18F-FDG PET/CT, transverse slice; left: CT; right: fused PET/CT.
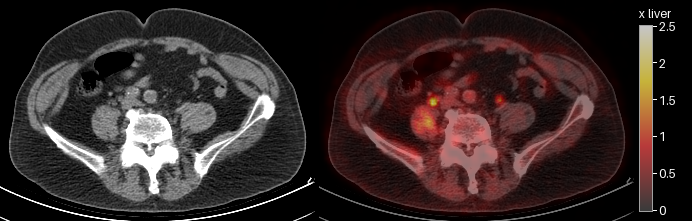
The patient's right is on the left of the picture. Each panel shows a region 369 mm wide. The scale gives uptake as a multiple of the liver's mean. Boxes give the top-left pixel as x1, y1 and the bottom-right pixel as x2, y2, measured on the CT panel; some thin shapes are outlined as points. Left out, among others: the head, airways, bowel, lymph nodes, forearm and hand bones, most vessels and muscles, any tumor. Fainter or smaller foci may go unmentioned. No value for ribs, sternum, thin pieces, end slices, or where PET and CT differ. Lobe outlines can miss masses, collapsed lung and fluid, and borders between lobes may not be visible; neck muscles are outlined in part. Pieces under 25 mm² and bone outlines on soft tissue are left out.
Level of the iliac crests.
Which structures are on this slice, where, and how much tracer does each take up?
On this slice:
Left common iliac artery: x1=143 y1=91 x2=156 y2=103
Right common iliac artery: x1=125 y1=87 x2=139 y2=98
Left common iliac vein: x1=132 y1=100 x2=143 y2=105
Right common iliac vein: x1=120 y1=97 x2=131 y2=109
Left deep back muscles: x1=160 y1=164 x2=196 y2=198; mean uptake 0.4 times the liver's
Right deep back muscles: x1=104 y1=162 x2=146 y2=199; mean uptake 0.4 times the liver's
Left gluteus medius: outline 260,120 265,124 264,132 251,147 227,159 216,160 224,149; mean uptake 0.3 times the liver's
Left psoas: x1=179 y1=103 x2=213 y2=132; mean uptake 0.3 times the liver's
Right psoas: x1=93 y1=106 x2=118 y2=139; mean uptake 1.0 times the liver's
Left ilium: outline 263,94 274,105 270,117 260,118 224,147 200,176 195,169 197,154 236,134 246,123 258,98; mean uptake 0.3 times the liver's
Right ilium: outline 45,125 70,144 101,157 103,169 96,172 64,151 46,132; mean uptake 0.5 times the liver's
Vertebra: x1=122 y1=114 x2=174 y2=192; mean uptake 0.5 times the liver's